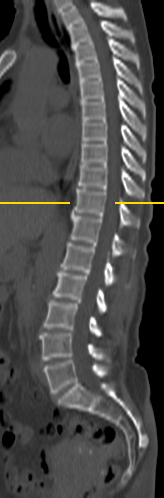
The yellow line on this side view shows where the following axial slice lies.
The line runs through the body of T11.
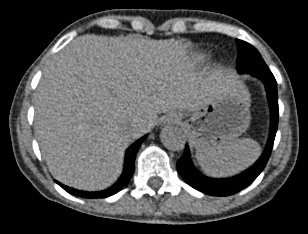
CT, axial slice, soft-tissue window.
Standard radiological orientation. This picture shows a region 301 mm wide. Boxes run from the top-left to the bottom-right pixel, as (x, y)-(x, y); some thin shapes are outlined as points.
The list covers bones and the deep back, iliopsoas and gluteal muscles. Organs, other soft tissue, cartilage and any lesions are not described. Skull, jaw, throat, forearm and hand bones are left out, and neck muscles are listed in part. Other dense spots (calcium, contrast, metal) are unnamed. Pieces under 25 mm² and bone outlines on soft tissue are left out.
| Structure | Location |
|---|---|
| T11 vertebra | (131, 146)-(180, 198) |
| left 6th rib | (238, 31)-(249, 41) |
| left 7th rib | (270, 65)-(280, 82) |
| left 8th rib | (279, 99)-(283, 113) |
| left 9th rib | (275, 129)-(280, 147) |
| left 10th rib | (241, 173)-(263, 193) |
| left 11th rib | (174, 173)-(203, 196) |
| right 6th rib | (53, 31)-(75, 50) |
| right 7th rib | (31, 71)-(40, 87) |
| right 8th rib | (28, 106)-(32, 122) |
| right 9th rib | (33, 140)-(40, 159) |
| right 10th rib | (54, 183)-(81, 201) |
| right 11th rib | (105, 191)-(124, 201) |
| left deep back muscles | (161, 194)-(218, 213) |
| right deep back muscles | (108, 197)-(154, 213) |